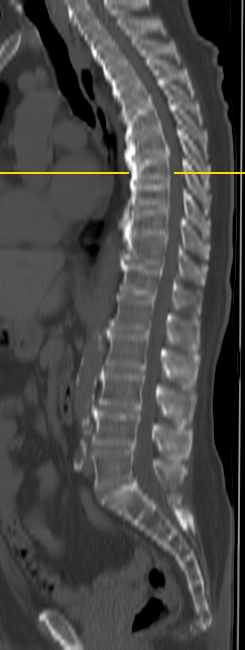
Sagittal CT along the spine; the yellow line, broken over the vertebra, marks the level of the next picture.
Level: T8.
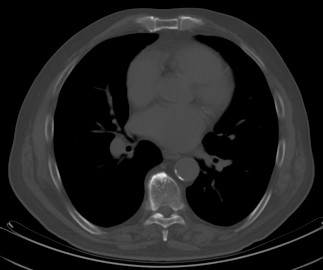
Axial CT, bone window.
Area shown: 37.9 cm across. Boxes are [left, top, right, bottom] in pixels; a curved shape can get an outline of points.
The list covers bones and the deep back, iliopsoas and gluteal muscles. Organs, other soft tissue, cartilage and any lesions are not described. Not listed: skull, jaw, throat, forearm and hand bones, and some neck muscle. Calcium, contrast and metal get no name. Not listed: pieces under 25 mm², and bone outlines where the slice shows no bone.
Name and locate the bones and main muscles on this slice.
Labeled structures:
Part of T7: [162, 229, 166, 239]
T8 vertebra: [149, 176, 181, 210] and [145, 214, 184, 227]
Left 5th rib: [243, 46, 264, 68]
Left 6th rib: [274, 95, 283, 118]
Left 7th rib: [276, 140, 285, 166]
Left 8th rib: outline 267,192 270,192 269,198 259,214 248,225 236,230 247,221
Right 5th rib: [53, 62, 73, 93]
Right 6th rib: [45, 116, 52, 141]
Right 7th rib: [49, 161, 60, 189]
Right 8th rib: outline 72,210 104,233 92,233 85,229 70,214 69,211
Sternum: [151, 18, 181, 30]
Left deep back muscles: [170, 227, 206, 243]
Right deep back muscles: [124, 226, 160, 241]